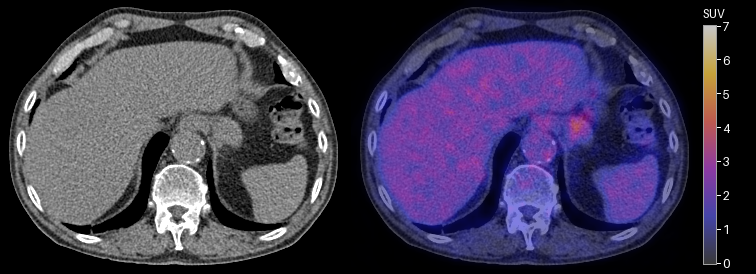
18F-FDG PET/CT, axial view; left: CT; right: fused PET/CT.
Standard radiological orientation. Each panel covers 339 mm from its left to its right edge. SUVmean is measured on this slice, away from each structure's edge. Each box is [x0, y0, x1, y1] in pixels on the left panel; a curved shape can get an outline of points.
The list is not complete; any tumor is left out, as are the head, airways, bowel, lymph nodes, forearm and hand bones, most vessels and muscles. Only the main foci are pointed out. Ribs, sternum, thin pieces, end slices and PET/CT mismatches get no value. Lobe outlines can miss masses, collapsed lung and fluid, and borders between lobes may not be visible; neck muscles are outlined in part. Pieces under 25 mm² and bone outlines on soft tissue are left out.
Lower chest and upper abdomen.
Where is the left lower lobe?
Outline 208,165 209,165 209,170 211,171 212,192 214,193 215,198 217,199 217,201 220,203 221,206 223,207 223,209 225,211 227,211 228,213 232,214 233,216 237,217 238,219 244,220 245,222 257,223 258,225 271,225 272,227 273,225 274,226 270,227 269,229 238,229 237,227 227,226 226,224 224,224 219,219 219,217 216,215 215,210 213,209 212,197 210,196 210,194 212,193 212,190 208,187 208,180 207,179.
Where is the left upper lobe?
At [275, 65, 283, 79].
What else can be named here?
Right lower lobe: outline 158,134 166,136 167,141 152,170 143,212 127,226 93,232 91,228 132,206 141,192 145,153 and [70, 227, 89, 232]
Stomach: [208, 93, 257, 145]; SUVmean about 2.6
Spleen: [242, 154, 308, 222]; SUVmean about 1.9
Vertebrae (parts of two levels): [153, 165, 206, 233] and outline 167,220 176,225 185,222 191,225 191,230 189,227 184,227 178,237 181,249 176,249 175,237 172,231 169,229 162,230 162,225; SUVmean about 1.5
Inferior vena cava: [144, 122, 160, 138]
Left deep back muscles: [184, 228, 247, 253]; SUVmean about 0.8
Liver: [25, 40, 235, 224]; SUVmean about 2.2
Aorta: [170, 131, 204, 162]; SUVmean about 2.0
Right deep back muscles: [110, 227, 171, 252]; SUVmean about 0.7
Right ribs: [57, 56, 69, 74] and [25, 91, 35, 110] and [18, 131, 24, 153] and [27, 185, 41, 210] and [76, 234, 99, 242]
Left ribs: [283, 63, 300, 84] and [309, 99, 318, 115] and [319, 131, 326, 150] and [312, 177, 321, 201] and [261, 228, 286, 239]